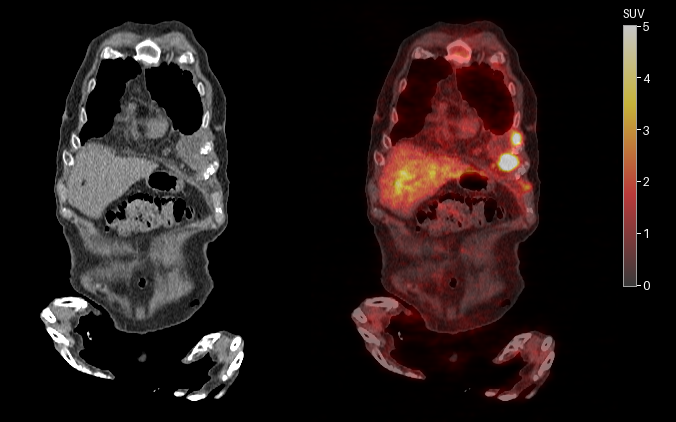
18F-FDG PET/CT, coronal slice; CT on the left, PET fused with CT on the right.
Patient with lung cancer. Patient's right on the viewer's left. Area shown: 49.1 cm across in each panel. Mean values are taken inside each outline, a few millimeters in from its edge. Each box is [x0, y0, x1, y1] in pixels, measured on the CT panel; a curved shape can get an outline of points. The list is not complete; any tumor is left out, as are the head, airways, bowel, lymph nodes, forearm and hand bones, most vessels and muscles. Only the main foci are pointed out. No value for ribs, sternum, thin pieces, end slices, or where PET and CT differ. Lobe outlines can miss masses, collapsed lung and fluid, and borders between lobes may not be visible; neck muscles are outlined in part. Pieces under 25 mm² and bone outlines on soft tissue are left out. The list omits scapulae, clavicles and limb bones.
The plane lies in the front part of the trunk.
Liver, [68, 143, 156, 217], SUVmean 2.4. The right middle lobe is at [80, 98, 118, 142], SUVmean 0.5. Left upper lobe, [145, 64, 202, 132], SUVmean 0.5. The right upper lobe is at [87, 58, 139, 102], SUVmean 0.4. The stomach is at [145, 171, 182, 192], SUVmean 0.7. Myocardium: [152, 114, 169, 134]. Right ventricle: [131, 107, 158, 138]. The sternum is at [135, 39, 159, 63]. Right ribs: [100, 49, 111, 57] and [88, 79, 94, 89] and [81, 109, 85, 119] and [72, 135, 79, 145] and [63, 150, 72, 162]. Left ribs: [176, 53, 195, 63] and [197, 83, 203, 93] and [202, 113, 207, 125] and [201, 143, 210, 153] and [206, 163, 218, 177].
A focus of increased uptake lies in the lower chest or upper abdomen, left of the midline, next to a left rib, at [200, 133, 208, 143]; peak above SUV 5, the top of the scale.
Further areas of uptake in the abdomen or pelvis: [187, 154, 205, 170]; peak above SUV 5, the top of the scale.